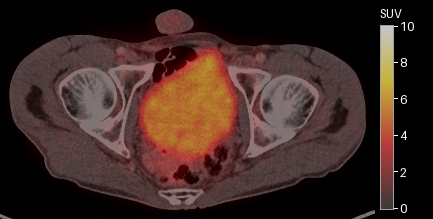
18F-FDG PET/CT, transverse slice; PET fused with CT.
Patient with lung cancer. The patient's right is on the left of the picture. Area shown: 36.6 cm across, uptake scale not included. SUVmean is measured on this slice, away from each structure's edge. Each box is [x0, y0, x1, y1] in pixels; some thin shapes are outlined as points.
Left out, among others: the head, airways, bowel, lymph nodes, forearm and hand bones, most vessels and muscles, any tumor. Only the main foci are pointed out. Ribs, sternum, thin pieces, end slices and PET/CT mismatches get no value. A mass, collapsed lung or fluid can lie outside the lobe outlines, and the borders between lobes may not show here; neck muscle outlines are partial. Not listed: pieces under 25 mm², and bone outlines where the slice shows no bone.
Pelvis.
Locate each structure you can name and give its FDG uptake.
Left external iliac or femoral artery: [256, 53, 264, 62]. Right external iliac or femoral artery: [116, 47, 124, 54]. Left external iliac or femoral vein: [244, 56, 255, 66]. The right external iliac or femoral vein is at [124, 50, 137, 62]. The left gluteus maximus is at outline 348,135 355,135 354,143 332,162 251,186 227,197 211,194 225,179 265,159 307,144, SUVmean about 0.6. Right gluteus maximus, outline 36,126 83,139 107,158 141,176 157,193 157,200 148,202 135,192 82,177 56,165 34,137, SUVmean about 0.6. Left gluteus medius, [328, 76, 358, 137], SUVmean about 0.6. Right gluteus medius, [11, 56, 41, 120], SUVmean about 0.5. Left gluteus minimus, [312, 75, 337, 131], SUVmean about 0.7. The right gluteus minimus is at [38, 73, 66, 123], SUVmean about 0.6. The left iliopsoas is at [267, 50, 298, 71], SUVmean about 0.5. Right iliopsoas, [81, 41, 115, 63], SUVmean about 0.6. The left hip bone around the acetabulum is at outline 227,66 258,69 269,75 271,82 255,96 255,112 264,121 264,116 279,126 291,127 294,132 291,138 252,157 245,155 250,145 247,103 231,80, SUVmean about 0.8. Right hip bone around the acetabulum, outline 148,63 154,63 154,69 130,98 123,130 127,152 122,155 88,134 81,124 84,119 97,119 108,113 110,116 118,111 121,92 110,82 108,70 124,64 143,66, SUVmean about 0.8. Sacrum at [159, 189, 201, 203]. Left femur [260, 75, 318, 130]: SUVmean about 0.4. The right femur is at [59, 68, 116, 122], SUVmean about 0.4.
Further areas of uptake in the abdomen or pelvis: [143, 53, 233, 156]; peak SUV 6.3 in this picture.